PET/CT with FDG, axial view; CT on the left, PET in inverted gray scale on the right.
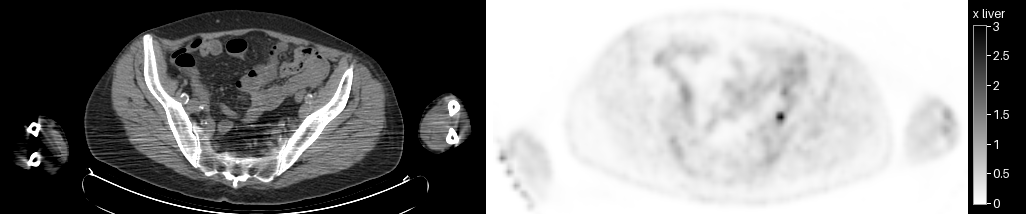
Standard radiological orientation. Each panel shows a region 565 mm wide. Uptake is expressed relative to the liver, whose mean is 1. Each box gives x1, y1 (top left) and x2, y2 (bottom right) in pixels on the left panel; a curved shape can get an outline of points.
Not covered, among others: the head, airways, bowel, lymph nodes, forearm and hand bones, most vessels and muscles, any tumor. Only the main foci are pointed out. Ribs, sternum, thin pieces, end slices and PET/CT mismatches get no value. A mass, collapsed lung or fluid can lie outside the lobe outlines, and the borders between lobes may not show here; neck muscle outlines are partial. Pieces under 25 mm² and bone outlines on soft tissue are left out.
Pelvic level.
On this slice:
Left iliac artery: x1=305 y1=94 x2=311 y2=103
Right iliac artery: x1=184 y1=95 x2=192 y2=103
Left iliac vein: x1=298 y1=103 x2=309 y2=117
Right iliac vein: x1=188 y1=99 x2=198 y2=110
Right deep back muscles: x1=213 y1=175 x2=227 y2=182
Left gluteus maximus: outline 364,140 370,141 368,150 351,164 285,186 275,185 280,178 311,160; mean uptake 0.3 times the liver's
Right gluteus maximus: outline 126,122 137,125 188,162 199,177 187,176 142,152 126,134; mean uptake 0.2 times the liver's
Left gluteus medius: outline 365,75 377,85 381,94 381,121 376,133 370,139 313,152 359,109; mean uptake 0.3 times the liver's
Right gluteus medius: outline 125,55 131,58 134,86 145,104 170,131 172,142 161,139 143,124 122,116 116,109 113,99 114,78 117,65; mean uptake 0.3 times the liver's
Left gluteus minimus: outline 358,72 364,76 356,109 342,123 326,130 326,125 348,103 353,77; mean uptake 0.4 times the liver's
Right gluteus minimus: outline 138,46 142,53 143,78 162,108 163,116 150,105 135,80 133,60
Left iliopsoas: outline 343,60 346,69 332,96 321,107 308,112 305,96 320,89; mean uptake 0.4 times the liver's
Right iliopsoas: x1=156 y1=54 x2=181 y2=101; mean uptake 0.1 times the liver's
Left ilium: outline 349,68 352,71 351,84 342,110 323,127 294,162 279,173 282,152 288,141 308,116 323,108 334,97; mean uptake 0.5 times the liver's
Right ilium: outline 145,35 151,37 160,86 181,105 190,122 196,141 196,158 193,163 180,149 164,107 146,83 143,43; mean uptake 0.5 times the liver's
Sacrum: outline 193,126 202,131 210,149 218,155 229,153 236,158 263,158 283,147 277,173 270,180 263,181 254,176 259,168 252,165 247,169 249,176 245,180 238,180 234,186 233,180 223,173 226,166 216,159 216,172 206,175 196,162 197,140; mean uptake 0.4 times the liver's
There is increased uptake outside the named organs at x1=291 y1=114 x2=297 y2=119 (peak above 3 times the liver's mean, the top of the scale).